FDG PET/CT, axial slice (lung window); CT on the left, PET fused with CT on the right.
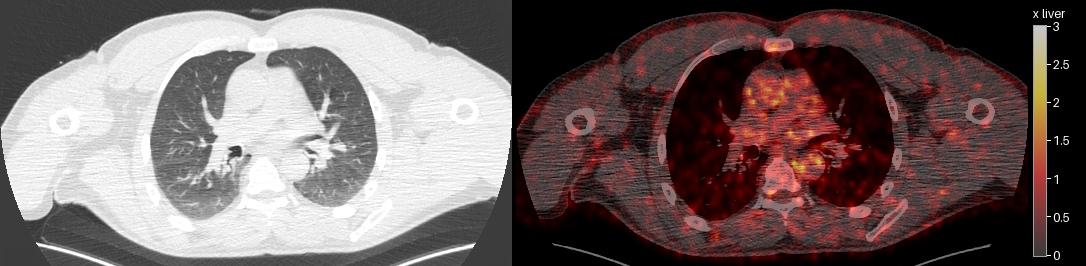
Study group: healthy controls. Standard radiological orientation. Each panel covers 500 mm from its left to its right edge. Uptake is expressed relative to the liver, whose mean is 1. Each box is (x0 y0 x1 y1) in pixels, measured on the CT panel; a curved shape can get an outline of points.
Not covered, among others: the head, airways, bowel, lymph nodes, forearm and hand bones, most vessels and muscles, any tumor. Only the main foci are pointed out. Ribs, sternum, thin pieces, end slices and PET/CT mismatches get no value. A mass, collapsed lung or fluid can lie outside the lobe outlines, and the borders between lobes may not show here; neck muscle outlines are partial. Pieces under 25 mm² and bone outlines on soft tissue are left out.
The slice passes through the chest.
[{"structure": "left lower lobe", "location": "(293 156 367 206)", "uptake": "mean uptake 0.4 times the liver's"}, {"structure": "right lower lobe", "location": "(155 155 249 220)", "uptake": "mean uptake 0.4 times the liver's"}, {"structure": "right middle lobe", "location": "(150 113 215 166)", "uptake": "mean uptake 0.2 times the liver's"}, {"structure": "left upper lobe", "location": "(267 47 377 177)", "uptake": "mean uptake 0.2 times the liver's"}, {"structure": "right upper lobe", "location": "(158 50 254 123)", "uptake": "mean uptake 0.1 times the liver's"}, {"structure": "left atrium", "location": "(269 131 279 138)"}, {"structure": "aorta", "location": "(229 70 263 108) and (281 150 309 180)", "uptake": "mean uptake 1.0 times the liver's"}, {"structure": "pulmonary artery", "location": "outline 274,70 285,70 293,76 290,101 285,109 240,141 218,146 224,136 263,112 268,74", "uptake": "mean uptake 0.7 times the liver's"}, {"structure": "left deep back muscles", "location": "(274 210 311 235)", "uptake": "mean uptake 0.5 times the liver's"}, {"structure": "right deep back muscles", "location": "(224 211 265 238)", "uptake": "mean uptake 0.4 times the liver's"}, {"structure": "left humerus", "location": "(450 98 478 124)", "uptake": "mean uptake 0.3 times the liver's"}, {"structure": "right humerus", "location": "(49 108 79 135)", "uptake": "mean uptake 0.3 times the liver's"}, {"structure": "left scapula", "location": "outline 387,199 390,199 391,206 384,216 357,239 351,239 350,235", "uptake": "mean uptake 0.5 times the liver's"}, {"structure": "sternum", "location": "(249 38 277 51)"}, {"structure": "vertebra", "location": "(248 159 283 193) and (248 199 287 216)", "uptake": "mean uptake 0.8 times the liver's"}, {"structure": "right ribs", "location": "(161 46 199 87) and (141 134 150 161) and (146 184 159 204) and (236 195 247 209) and (169 216 193 230)"}, {"structure": "left ribs", "location": "(369 91 380 119) and (377 148 385 167) and (366 182 376 196) and (335 207 354 216)"}]